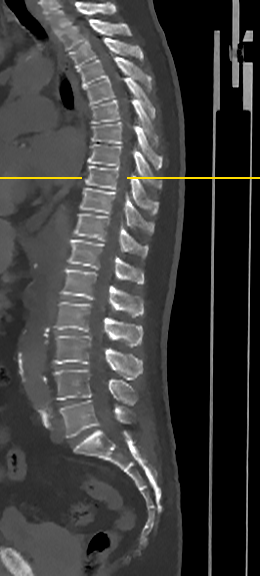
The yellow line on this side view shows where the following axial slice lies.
Level: T9.
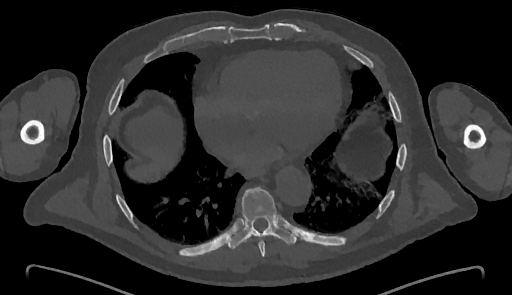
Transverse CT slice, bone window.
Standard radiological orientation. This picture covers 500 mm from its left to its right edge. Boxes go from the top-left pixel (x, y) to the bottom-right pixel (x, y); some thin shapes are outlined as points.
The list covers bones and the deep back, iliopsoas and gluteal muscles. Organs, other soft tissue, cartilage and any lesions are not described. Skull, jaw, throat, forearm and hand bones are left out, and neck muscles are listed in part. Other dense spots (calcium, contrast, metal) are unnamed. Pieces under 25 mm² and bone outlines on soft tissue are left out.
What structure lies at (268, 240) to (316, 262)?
Left deep back muscles.
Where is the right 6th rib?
At (109, 79) to (123, 114).
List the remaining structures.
Left 6th rib: (389, 92) to (400, 122)
Sternum: (229, 25) to (270, 41)
Left 5th rib: (345, 46) to (373, 68)
Right 7th rib: (103, 135) to (111, 166)
Left 8th rib: (375, 190) to (393, 219)
Right humerus: (20, 120) to (45, 145)
Right 9th rib: outline (239, 218) (243, 221) (242, 226) (223, 245) (202, 254) (180, 254) (180, 250) (214, 240) (231, 229)
Right 8th rib: (117, 195) to (139, 229)
Right 5th rib: (143, 39) to (174, 63)
Part of T8: (259, 241) to (264, 257)
T9 vertebra: (227, 186) to (297, 248)
Left humerus: (464, 125) to (486, 150)
Right deep back muscles: (209, 241) to (257, 265)
Left 7th rib: (397, 144) to (405, 171)
Left 9th rib: outline (279, 215) (296, 228) (318, 235) (344, 238) (344, 243) (323, 245) (299, 239) (278, 222)